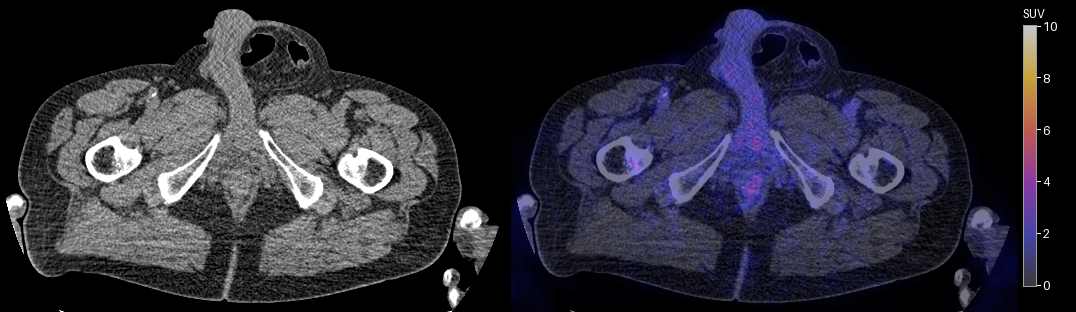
PET/CT with FDG, axial slice; left: CT; right: fused PET/CT.
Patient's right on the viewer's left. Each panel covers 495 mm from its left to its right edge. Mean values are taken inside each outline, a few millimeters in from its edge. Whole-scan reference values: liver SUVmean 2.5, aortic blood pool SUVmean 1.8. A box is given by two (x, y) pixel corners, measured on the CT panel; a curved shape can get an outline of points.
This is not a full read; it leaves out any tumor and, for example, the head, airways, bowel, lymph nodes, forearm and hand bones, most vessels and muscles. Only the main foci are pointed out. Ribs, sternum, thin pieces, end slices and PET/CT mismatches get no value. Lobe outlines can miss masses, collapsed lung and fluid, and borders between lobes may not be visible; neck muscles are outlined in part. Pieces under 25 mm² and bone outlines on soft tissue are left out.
Pelvic level.
On this slice:
- Left gluteus maximus: (264, 212)-(402, 274); SUVmean 0.4
- Right gluteus maximus: (71, 201)-(207, 268); SUVmean 0.5
- Right iliopsoas: (118, 123)-(128, 137)
- Left inferior pubic (ischiopubic) ramus and ischium: outline (261, 129) (271, 135) (278, 148) (296, 166) (320, 178) (323, 190) (311, 205) (301, 207) (299, 204) (287, 175) (279, 170) (265, 148) (259, 134); SUVmean 1.2
- Right inferior pubic (ischiopubic) ramus and ischium: outline (216, 134) (217, 144) (203, 170) (185, 193) (169, 204) (159, 190) (159, 175) (191, 162); SUVmean 1.0
- Left femur: (339, 148)-(392, 193); SUVmean 0.8
- Right femur: (85, 136)-(140, 181); SUVmean 1.0